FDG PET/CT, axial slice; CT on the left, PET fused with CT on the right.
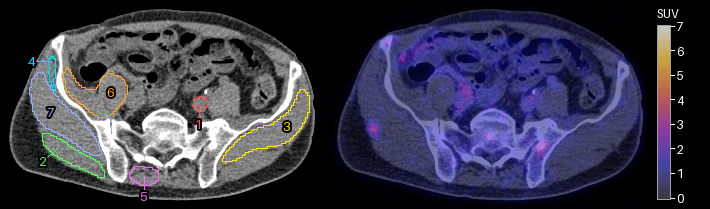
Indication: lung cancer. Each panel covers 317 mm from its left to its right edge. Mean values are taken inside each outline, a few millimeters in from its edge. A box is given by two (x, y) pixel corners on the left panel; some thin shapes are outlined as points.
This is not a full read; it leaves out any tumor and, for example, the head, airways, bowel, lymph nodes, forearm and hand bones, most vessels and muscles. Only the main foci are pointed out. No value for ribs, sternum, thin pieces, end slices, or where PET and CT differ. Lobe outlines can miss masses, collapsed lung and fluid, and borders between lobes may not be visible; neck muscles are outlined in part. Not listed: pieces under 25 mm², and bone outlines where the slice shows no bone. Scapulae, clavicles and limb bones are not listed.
The slice passes through the pelvis.
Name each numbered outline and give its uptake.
1: left iliac vein
2: right gluteus maximus, SUVmean about 0.6
3: left gluteus medius, SUVmean about 0.6
4: right gluteus minimus
5: right deep back muscles, SUVmean about 0.5
6: right iliopsoas, SUVmean about 0.7
7: right gluteus medius, SUVmean about 0.6
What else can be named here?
Left iliac artery: (219, 76)-(228, 83)
Right iliac artery: (129, 85)-(142, 94)
Right iliac vein: (126, 93)-(139, 106)
Left deep back muscles: (169, 164)-(195, 188); SUVmean about 0.9
Left gluteus maximus: (220, 152)-(276, 180); SUVmean about 0.6
Left iliopsoas: (206, 82)-(269, 126) and (273, 93)-(284, 109); SUVmean about 0.8
Left hip bone: outline (292, 61) (299, 64) (300, 74) (295, 80) (288, 106) (269, 122) (255, 123) (238, 134) (217, 160) (216, 179) (203, 188) (198, 180) (200, 158) (212, 142) (220, 120) (225, 120) (233, 129) (242, 130) (253, 121) (271, 117) (286, 99); SUVmean about 1.5
Right hip bone: outline (58, 35) (64, 37) (60, 56) (65, 90) (91, 117) (110, 121) (111, 139) (120, 147) (126, 160) (122, 182) (112, 179) (108, 172) (97, 130) (58, 91) (58, 58) (52, 47) (52, 40); SUVmean about 1.2
Sacrum: (112, 109)-(219, 168); SUVmean about 1.3